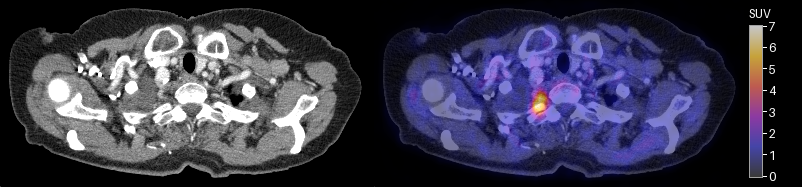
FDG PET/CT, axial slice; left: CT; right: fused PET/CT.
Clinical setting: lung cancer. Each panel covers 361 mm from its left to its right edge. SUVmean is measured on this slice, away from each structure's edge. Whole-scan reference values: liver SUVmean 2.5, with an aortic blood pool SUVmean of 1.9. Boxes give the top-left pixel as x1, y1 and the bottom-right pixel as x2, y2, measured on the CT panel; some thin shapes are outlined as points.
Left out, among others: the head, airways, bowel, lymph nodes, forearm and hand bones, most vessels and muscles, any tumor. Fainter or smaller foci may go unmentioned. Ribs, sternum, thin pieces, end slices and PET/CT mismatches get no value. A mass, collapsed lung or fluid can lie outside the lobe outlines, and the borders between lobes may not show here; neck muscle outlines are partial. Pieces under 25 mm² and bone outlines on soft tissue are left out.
Lower neck and top of the chest.
The left upper lobe is at x1=233 y1=97 x2=241 y2=104. Left thyroid lobe: x1=195 y1=55 x2=206 y2=73. Left deep back muscles x1=197 y1=122 x2=224 y2=147: SUVmean about 1.0. Right deep back muscles x1=157 y1=123 x2=187 y2=145: SUVmean about 1.0. Left clavicle x1=198 y1=33 x2=228 y2=59: SUVmean about 1.1. Right clavicle, x1=142 y1=28 x2=181 y2=63, SUVmean about 1.3. Right humerus at x1=46 y1=77 x2=74 y2=106. The left scapula is at outline 302,94 312,95 317,101 300,118 304,139 299,151 294,153 291,151 295,142 293,130 288,126 280,127 271,119 289,113, SUVmean about 1.2. Right scapula x1=55 y1=90 x2=107 y2=122 and x1=66 y1=129 x2=83 y2=149: SUVmean about 0.8. Vertebrae (parts of two levels) at x1=174 y1=83 x2=206 y2=102 and x1=197 y1=105 x2=227 y2=124 and x1=157 y1=106 x2=184 y2=125. The right ribs are at x1=125 y1=82 x2=136 y2=93 and x1=153 y1=103 x2=171 y2=118 and x1=123 y1=112 x2=144 y2=122. Left ribs at x1=242 y1=85 x2=255 y2=97 and x1=215 y1=103 x2=256 y2=122.
There is a focus of increased uptake in the lower neck or upper chest, right of the midline, next to the spine (peak SUV 6.5 in this picture), at x1=158 y1=91 x2=173 y2=114.